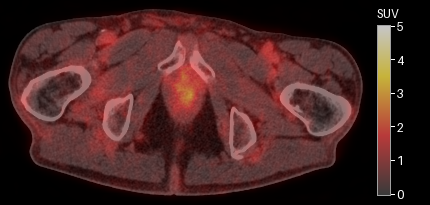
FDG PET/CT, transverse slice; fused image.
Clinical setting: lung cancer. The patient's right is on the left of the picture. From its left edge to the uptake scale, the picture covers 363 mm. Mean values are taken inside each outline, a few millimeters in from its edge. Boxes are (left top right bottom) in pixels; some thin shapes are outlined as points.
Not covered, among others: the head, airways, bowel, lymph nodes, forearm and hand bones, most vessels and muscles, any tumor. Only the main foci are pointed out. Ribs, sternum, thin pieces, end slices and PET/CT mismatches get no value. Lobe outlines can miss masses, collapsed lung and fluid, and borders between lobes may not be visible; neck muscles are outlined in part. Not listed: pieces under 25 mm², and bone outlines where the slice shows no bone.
Pelvis.
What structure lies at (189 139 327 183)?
Left gluteus maximus, SUVmean 0.5.
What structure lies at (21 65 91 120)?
Right femur, SUVmean 0.5.
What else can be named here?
Right pubic bone: (159 41 185 75); SUVmean 0.9
Right ischium: (103 95 133 140); SUVmean 0.8
Left ischium: (229 107 256 158); SUVmean 0.7
Right gluteus maximus: (38 126 161 180); SUVmean 0.6
Left femur: (279 82 350 135); SUVmean 0.4
Right iliopsoas: (63 41 94 60); SUVmean 0.6
Left pubic bone: (189 46 214 86); SUVmean 1.2
Left iliopsoas: (280 62 304 78); SUVmean 0.8